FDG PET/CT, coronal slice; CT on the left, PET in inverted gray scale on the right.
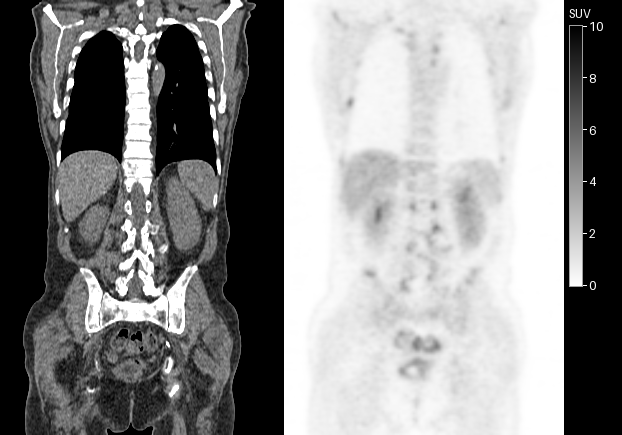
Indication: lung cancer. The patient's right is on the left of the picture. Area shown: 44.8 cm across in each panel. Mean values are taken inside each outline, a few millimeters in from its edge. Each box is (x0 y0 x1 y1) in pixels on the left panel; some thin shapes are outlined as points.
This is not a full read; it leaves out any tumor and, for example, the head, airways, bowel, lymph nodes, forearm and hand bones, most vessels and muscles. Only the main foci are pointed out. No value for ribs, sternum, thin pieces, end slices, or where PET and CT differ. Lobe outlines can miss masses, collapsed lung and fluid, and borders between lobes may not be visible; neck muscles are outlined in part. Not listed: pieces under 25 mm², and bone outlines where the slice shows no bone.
The plane lies in the back part of the trunk.
[{"structure": "left kidney", "location": "(167 176 201 248)", "uptake": "mean SUV 2.9"}, {"structure": "right kidney", "location": "(78 204 108 243)", "uptake": "mean SUV 3.2"}, {"structure": "liver", "location": "(59 150 116 220)", "uptake": "mean SUV 2.5"}, {"structure": "lower lobe of the left lung", "location": "(156 39 216 171)", "uptake": "mean SUV 0.4"}, {"structure": "lower lobe of the right lung", "location": "(61 45 124 160)", "uptake": "mean SUV 0.4"}, {"structure": "upper lobe of the left lung", "location": "(160 24 198 53)", "uptake": "mean SUV 0.5"}, {"structure": "upper lobe of the right lung", "location": "(84 30 119 48)"}, {"structure": "spleen", "location": "(178 159 217 209)", "uptake": "mean SUV 1.9"}, {"structure": "aorta", "location": "(151 62 165 98)", "uptake": "mean SUV 1.4"}, {"structure": "left paraspinal muscles", "location": "(143 2 162 29)", "uptake": "mean SUV 1.0"}, {"structure": "right paraspinal muscles", "location": "(118 6 137 29) and (110 247 122 260) and (107 270 116 278)", "uptake": "mean SUV 1.0"}, {"structure": "left gluteus maximus", "location": "(200 328 229 396) and (196 409 211 434)", "uptake": "mean SUV 0.9"}, {"structure": "right gluteus maximus", "location": "(35 315 65 370) and (42 375 69 432)", "uptake": "mean SUV 0.9"}, {"structure": "left gluteus medius", "location": "(187 276 215 344)", "uptake": "mean SUV 1.0"}, {"structure": "right gluteus medius", "location": "(63 274 85 335)", "uptake": "mean SUV 1.0"}, {"structure": "left psoas muscle", "location": "(154 189 155 198) and (155 208 156 213)"}, {"structure": "left iliac bone", "location": "(167 264 197 333)", "uptake": "mean SUV 1.8"}, {"structure": "left pelvic bone", "location": "(164 356 173 372)"}, {"structure": "left ischium", "location": "(168 382 178 396)"}, {"structure": "right iliac bone", "location": "(79 266 101 333)", "uptake": "mean SUV 1.7"}, {"structure": "right ischium", "location": "(87 388 93 393)"}, {"structure": "sacrum", "location": "(99 292 167 329)", "uptake": "mean SUV 1.8"}, {"structure": "left scapula", "location": "outline 231,0 239,0 241,5 239,6 237,6 236,8 235,8 234,10 232,11 230,16 228,17 227,20 224,21 220,26 220,35 222,39 222,57 223,58 223,65 224,66 224,74 223,75 223,81 222,82 222,91 225,96 225,104 224,105 224,108 223,109 223,111 218,111 218,105 220,102 220,88 221,87 221,82 223,80 223,62 222,61 222,58 221,57 221,45 220,44 220,36 219,35 219,32 218,31 217,24 216,23 214,23 213,21 209,21 208,20 196,20 196,17 207,17 208,19 218,19 221,13 222,13 223,11 224,11 225,9 226,9 227,7 230,5 230,2", "uptake": "mean SUV 1.1"}, {"structure": "right scapula", "location": "outline 45,6 50,6 50,8 56,20 58,22 61,22 62,24 72,24 73,22 77,22 78,21 84,21 83,23 77,23 76,25 73,25 72,27 65,27 64,29 62,30 61,32 61,36 59,39 59,46 58,47 58,50 56,52 56,74 55,75 55,78 54,79 54,89 55,90 55,95 56,96 56,102 58,105 58,108 59,109 59,115 55,115 53,111 53,103 54,102 54,86 53,84 54,83 54,77 56,74 56,69 55,68 55,58 56,57 56,49 57,48 57,43 58,42 58,39 59,38 59,36 60,35 60,28 56,23 53,23 51,19 49,18 48,15 46,14 44,10 44,7", "uptake": "mean SUV 1.8"}, {"structure": "vertebrae (parts of 17 levels)", "location": "(137 0 142 5) and (139 13 142 20) and (156 17 161 25) and (135 24 145 33) and (122 28 138 42) and (143 34 154 44) and (129 43 134 61) and (141 47 147 63) and (126 62 146 78) and (127 79 147 93) and (127 94 148 108) and (127 109 149 123) and (126 126 150 140) and (124 142 151 156) and (122 159 151 175) and (124 178 150 196) and (125 201 130 213) and (145 201 150 211) and (121 219 134 252) and outline 146,219 151,225 156,225 156,231 148,233 146,236 146,243 150,242 154,249 153,256 150,252 147,255 147,260 149,261 147,271 143,269 143,262 138,256 130,262 128,269 123,269 123,262 131,256 134,249 136,251 139,249 142,253 147,250 146,243 143,248 142,237 and (157 246 165 252) and (118 262 122 269) and outline 150,262 152,262 153,273 149,274 150,278 148,279 148,282 145,286 145,281 140,276 139,270 147,274 150,267 and (119 270 132 286) and (115 277 126 293) and (143 277 163 295)", "uptake": "mean SUV 1.8"}, {"structure": "right ribs", "location": "(110 28 120 35) and (79 32 91 42) and (123 41 127 51) and (72 47 79 57) and (124 58 128 66) and (68 62 74 74) and (66 79 72 91) and (63 97 69 110) and (60 122 64 134) and (56 150 59 166) and (56 191 57 203)"}, {"structure": "left ribs", "location": "(163 19 175 23) and (187 24 201 36) and (156 32 160 36) and (199 41 205 51) and (150 45 154 53) and (204 56 209 66) and (148 60 150 66) and (206 71 211 81) and (209 88 213 100) and (210 107 215 121) and (213 131 217 143) and (217 159 220 173) and (213 195 216 205)"}]
On PET there is increased uptake at (176 193 183 201), in or next to the left kidney (SUV up to 4.6 here). On PET there is increased uptake at (90 206 97 222), in or next to the right kidney (SUV up to 5.6 here).
There is also increased uptake at (129 337 134 348) and (145 341 154 350) (brightest of these: SUV up to 5.0 here), outside the named organs.